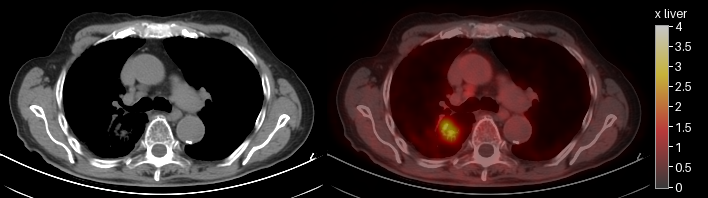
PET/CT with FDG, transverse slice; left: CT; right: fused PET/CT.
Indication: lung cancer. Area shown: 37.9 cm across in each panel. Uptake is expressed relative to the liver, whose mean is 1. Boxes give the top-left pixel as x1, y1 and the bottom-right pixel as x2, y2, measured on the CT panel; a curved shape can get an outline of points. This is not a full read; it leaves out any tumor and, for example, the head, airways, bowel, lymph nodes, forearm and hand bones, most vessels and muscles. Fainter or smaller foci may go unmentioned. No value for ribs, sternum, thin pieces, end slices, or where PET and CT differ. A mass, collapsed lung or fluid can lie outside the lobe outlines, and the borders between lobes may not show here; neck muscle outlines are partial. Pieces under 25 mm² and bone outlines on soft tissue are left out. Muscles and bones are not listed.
Chest.
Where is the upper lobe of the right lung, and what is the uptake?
At x1=63 y1=38 x2=146 y2=154; about 0.4 x liver.
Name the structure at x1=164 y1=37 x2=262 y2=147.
Upper lobe of the left lung, about 0.2 x liver.
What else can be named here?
Aorta: x1=132 y1=55 x2=163 y2=83 and x1=176 y1=115 x2=204 y2=143; about 0.7 x liver
Lower lobe of the left lung: x1=185 y1=134 x2=235 y2=161; about 0.5 x liver
Lower lobe of the right lung: x1=95 y1=144 x2=133 y2=157
Pulmonary artery: x1=176 y1=88 x2=197 y2=110
A focus of increased uptake lies in the right lung field, in or next to the upper lobe of the right lung, at x1=110 y1=117 x2=133 y2=143; up to 3.0 x liver.